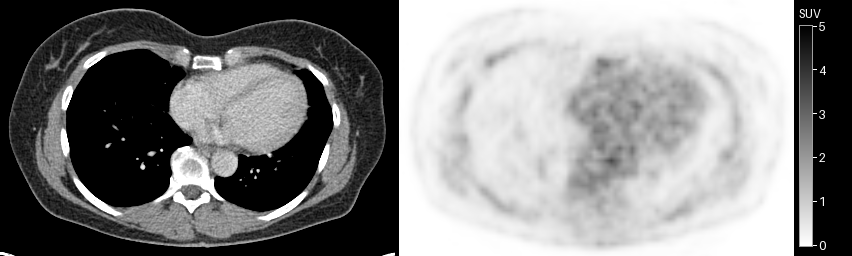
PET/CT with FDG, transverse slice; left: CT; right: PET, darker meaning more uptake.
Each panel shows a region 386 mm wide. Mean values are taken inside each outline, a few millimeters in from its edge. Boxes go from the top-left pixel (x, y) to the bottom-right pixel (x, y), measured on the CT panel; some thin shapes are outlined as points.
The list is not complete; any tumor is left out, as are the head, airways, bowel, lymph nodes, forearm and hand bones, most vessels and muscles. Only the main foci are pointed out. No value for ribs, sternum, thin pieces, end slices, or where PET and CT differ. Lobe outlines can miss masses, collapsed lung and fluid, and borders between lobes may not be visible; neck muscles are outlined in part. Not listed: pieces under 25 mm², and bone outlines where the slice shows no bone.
Thoracic level.
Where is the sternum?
At (193, 56) to (220, 69).
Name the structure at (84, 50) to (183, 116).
Right middle lobe, SUVmean 0.5.
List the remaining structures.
Right ribs: (84, 53) to (103, 67) and (62, 87) to (70, 109) and (61, 130) to (69, 156) and (156, 179) to (176, 203) and outline (76, 180) (107, 207) (121, 213) (113, 215) (91, 203) (79, 189)
Left lower lobe: (215, 133) to (328, 210); SUVmean 0.6
Aorta: (212, 150) to (237, 176); SUVmean 2.1
Right ventricle: (198, 62) to (278, 104); SUVmean 1.7
Right deep back muscles: (142, 205) to (189, 233); SUVmean 0.9
Myocardium: outline (278, 73) (292, 74) (300, 80) (308, 97) (306, 116) (297, 132) (280, 146) (252, 149) (250, 142) (269, 139) (289, 124) (296, 109) (295, 90) (286, 81) (278, 81) (255, 98) (230, 104) (226, 110) (225, 102) (258, 80); SUVmean 1.5
Right lower lobe: (67, 77) to (189, 206); SUVmean 0.6
Left ventricle: (225, 82) to (295, 141); SUVmean 1.8
Left ribs: (310, 67) to (328, 84) and (333, 105) to (338, 126) and (318, 147) to (328, 172) and (207, 180) to (221, 199) and (258, 193) to (304, 220)
Left upper lobe: (295, 70) to (332, 135); SUVmean 0.4
Vertebra: (173, 162) to (209, 187) and (173, 197) to (207, 210)
Left deep back muscles: (196, 205) to (246, 233); SUVmean 1.0
Right atrium: (168, 79) to (220, 129); SUVmean 1.9
Left atrium: (198, 119) to (249, 143); SUVmean 1.9